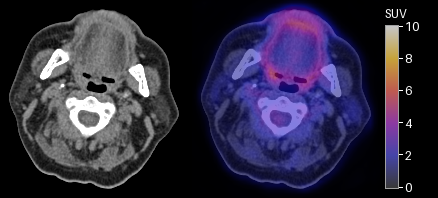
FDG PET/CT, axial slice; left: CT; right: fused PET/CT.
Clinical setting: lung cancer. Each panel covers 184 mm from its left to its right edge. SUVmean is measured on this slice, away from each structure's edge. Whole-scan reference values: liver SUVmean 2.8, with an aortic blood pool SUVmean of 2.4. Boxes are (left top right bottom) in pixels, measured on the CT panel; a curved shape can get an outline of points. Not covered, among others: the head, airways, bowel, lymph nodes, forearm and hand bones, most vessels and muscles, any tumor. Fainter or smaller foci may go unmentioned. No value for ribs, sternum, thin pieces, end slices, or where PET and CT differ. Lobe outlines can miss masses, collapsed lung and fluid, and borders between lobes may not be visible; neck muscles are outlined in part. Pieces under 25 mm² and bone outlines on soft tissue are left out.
Level of the upper cervical spine.
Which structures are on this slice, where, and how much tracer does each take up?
| Structure | Location | Uptake |
|---|---|---|
| cervical vertebra | (67 97 113 136) | SUVmean about 2.4 |
A focus of increased uptake lies at the level of the upper neck, near the midline, in front of the spine, at (73 61 100 81); peak SUV 5.2 in this picture. Focal uptake at the level of the upper neck, over 4 cm in front of the spine, at (89 11 126 37): peak SUV 5.0 in this picture. A focus of increased uptake lies at the level of the upper neck, left of the midline, in front of the spine, at (108 68 128 87); peak SUV 4.5 in this picture.